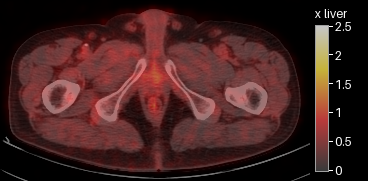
PET/CT with FDG, transverse slice; PET fused with CT.
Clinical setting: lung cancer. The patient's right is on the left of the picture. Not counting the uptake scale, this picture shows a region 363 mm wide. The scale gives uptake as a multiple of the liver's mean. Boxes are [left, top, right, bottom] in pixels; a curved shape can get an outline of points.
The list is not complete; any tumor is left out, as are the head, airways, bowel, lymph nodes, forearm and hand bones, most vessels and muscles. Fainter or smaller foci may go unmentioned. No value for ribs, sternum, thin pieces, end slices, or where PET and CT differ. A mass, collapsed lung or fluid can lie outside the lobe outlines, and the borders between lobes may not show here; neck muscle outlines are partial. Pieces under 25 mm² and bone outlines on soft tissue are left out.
Pelvic level.
Outlined structures:
- Left gluteus maximus: [172, 121, 271, 151]; mean uptake 0.3 times the liver's
- Right gluteus maximus: [38, 119, 140, 150]; mean uptake 0.4 times the liver's
- Right iliopsoas: [63, 68, 75, 79]
- Left inferior pubic (ischiopubic) ramus and ischium: outline 167,60 172,62 177,76 188,89 214,102 214,108 208,117 203,120 196,117 189,100 168,75 163,65; mean uptake 0.4 times the liver's
- Right inferior pubic (ischiopubic) ramus and ischium: outline 143,58 147,61 144,69 120,98 115,119 107,121 99,115 96,103 117,91; mean uptake 0.5 times the liver's
- Left femur: [226, 82, 267, 114]; mean uptake 0.3 times the liver's
- Right femur: [42, 79, 78, 113]; mean uptake 0.4 times the liver's